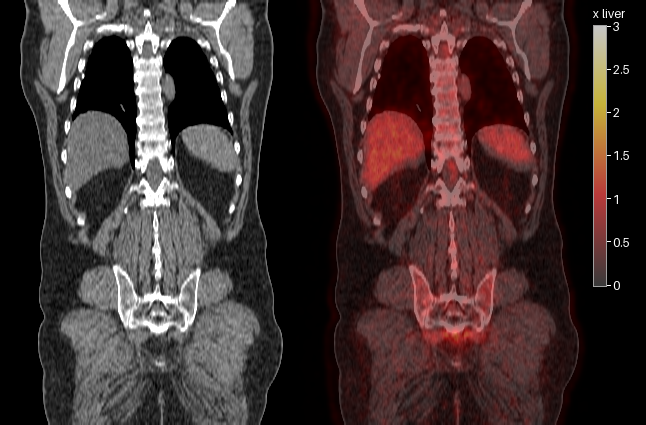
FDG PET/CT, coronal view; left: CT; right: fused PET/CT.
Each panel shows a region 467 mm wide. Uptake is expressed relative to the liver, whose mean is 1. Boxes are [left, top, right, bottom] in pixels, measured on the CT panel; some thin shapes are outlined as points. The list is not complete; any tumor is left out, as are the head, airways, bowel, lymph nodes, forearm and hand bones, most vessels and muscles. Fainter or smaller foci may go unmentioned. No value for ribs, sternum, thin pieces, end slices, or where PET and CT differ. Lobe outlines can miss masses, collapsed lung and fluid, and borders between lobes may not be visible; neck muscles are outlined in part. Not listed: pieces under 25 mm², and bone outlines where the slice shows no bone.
The plane lies in the back part of the trunk.
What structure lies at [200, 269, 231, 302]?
Left gluteus medius, mean uptake 0.3 times the liver's.
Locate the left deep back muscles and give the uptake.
At [160, 200, 204, 293] and [151, 9, 173, 33]; mean uptake 0.4 times the liver's.
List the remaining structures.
Right gluteus maximus: [63, 309, 144, 424]; mean uptake 0.3 times the liver's
Vertebrae (parts of 16 levels): [144, 9, 149, 15] and [145, 22, 151, 30] and [125, 25, 132, 33] and [136, 31, 158, 40] and [136, 41, 142, 52] and [152, 41, 157, 52] and [137, 59, 158, 74] and [137, 75, 159, 90] and [137, 91, 160, 105] and [138, 103, 163, 121] and [139, 122, 166, 136] and [138, 137, 167, 155] and [139, 156, 148, 171] and [159, 156, 166, 171] and [137, 178, 176, 205] and [164, 197, 169, 205] and [140, 200, 144, 208] and [153, 212, 157, 230] and [153, 234, 160, 252] and [155, 253, 160, 268] and [155, 269, 160, 277]; mean uptake 0.7 times the liver's
Left ilium: [179, 269, 199, 324]; mean uptake 0.7 times the liver's
Right gluteus medius: [79, 266, 115, 305]; mean uptake 0.3 times the liver's
Sacrum and coccyx: [128, 284, 188, 333] and [157, 362, 163, 368]; mean uptake 0.5 times the liver's
Left gluteus maximus: [176, 303, 257, 424]; mean uptake 0.3 times the liver's
Right ilium: [113, 266, 135, 321]; mean uptake 0.7 times the liver's
Right scapula: outline 58,0 66,0 71,15 74,19 78,19 79,22 81,19 100,16 100,18 95,18 94,21 86,21 85,24 79,24 76,28 74,43 69,47 66,56 65,80 61,90 59,90 59,81 73,25 69,16 65,15 64,9 59,5
Left scapula: outline 229,0 234,0 234,5 231,6 231,8 227,12 227,15 224,16 223,21 219,25 218,40 220,41 223,49 226,50 227,53 229,53 233,77 231,77 230,74 226,56 223,52 221,52 216,36 216,31 211,24 201,24 200,21 197,21 197,19 202,19 203,22 216,22 219,16 222,15 223,9 225,8 226,3 228,3
Left ribs: [161, 41, 169, 46] and [198, 41, 210, 49] and [157, 53, 161, 65] and [211, 56, 217, 68] and [217, 72, 222, 83] and [222, 91, 226, 102] and [229, 112, 232, 124] and [235, 144, 240, 152] and [168, 156, 173, 168] and [237, 175, 240, 183] and [230, 200, 234, 211]
Liver: [65, 112, 128, 190]; mean uptake on this slice 1.0 times the whole liver's mean
Right deep back muscles: [113, 209, 153, 293] and [121, 6, 144, 33]; mean uptake 0.3 times the liver's
Left lower lobe: [163, 37, 229, 146]; mean uptake 0.3 times the liver's
Spleen: [182, 125, 235, 171]; mean uptake 0.8 times the liver's
Aorta: [162, 72, 176, 102]
Right lower lobe: [73, 37, 135, 165]; mean uptake 0.3 times the liver's
Right ribs: [98, 22, 122, 30] and [127, 37, 134, 49] and [84, 41, 91, 52] and [133, 53, 137, 68] and [79, 59, 84, 71] and [74, 78, 79, 90] and [70, 100, 75, 111] and [65, 122, 69, 133] and [62, 150, 65, 161] and [135, 156, 138, 168] and [65, 187, 69, 196] and [77, 216, 83, 224]